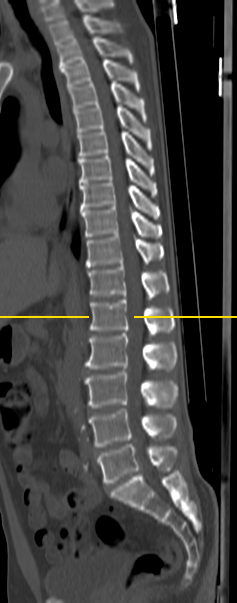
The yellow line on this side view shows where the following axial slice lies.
The line crosses the L1 vertebral body.
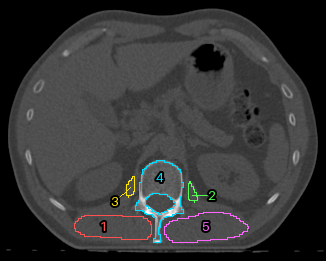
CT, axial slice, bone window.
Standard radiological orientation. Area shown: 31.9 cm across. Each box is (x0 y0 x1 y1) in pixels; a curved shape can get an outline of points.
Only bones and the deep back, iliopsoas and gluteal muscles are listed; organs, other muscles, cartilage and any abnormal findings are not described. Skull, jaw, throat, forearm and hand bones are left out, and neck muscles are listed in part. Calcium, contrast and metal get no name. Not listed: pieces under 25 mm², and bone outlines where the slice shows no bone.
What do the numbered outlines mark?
1: right deep back muscles
2: left psoas
3: right psoas
4: L1 vertebra
5: left deep back muscles
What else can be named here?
Left 8th rib: (281 84 291 97)
Left 9th rib: (289 113 294 125)
Left 10th rib: (294 150 299 163)
Left 11th rib: (268 193 279 203)
Right 8th rib: (34 80 43 92)
Right 9th rib: (27 109 33 119)
Right 10th rib: (26 149 31 163)
Right 11th rib: (49 198 63 209)